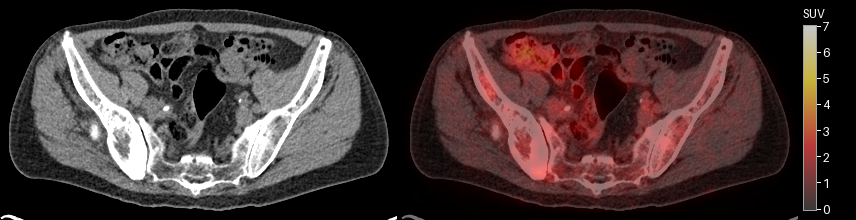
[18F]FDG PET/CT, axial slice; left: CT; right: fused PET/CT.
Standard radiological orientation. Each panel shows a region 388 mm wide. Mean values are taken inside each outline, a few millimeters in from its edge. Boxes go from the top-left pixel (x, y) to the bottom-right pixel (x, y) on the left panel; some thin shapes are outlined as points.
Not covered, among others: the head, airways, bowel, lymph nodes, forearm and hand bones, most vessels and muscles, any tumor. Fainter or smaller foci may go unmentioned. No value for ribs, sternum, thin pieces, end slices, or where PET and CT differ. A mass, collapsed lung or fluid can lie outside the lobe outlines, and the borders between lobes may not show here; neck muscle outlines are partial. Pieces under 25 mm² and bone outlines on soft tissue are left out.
Pelvic level.
| Structure | Location | Uptake |
|---|---|---|
| left iliac artery | (253, 104) to (261, 112) | - |
| right iliac artery | (144, 98) to (157, 101) | - |
| left iliac vein | (238, 107) to (253, 123) | - |
| right iliac vein | (144, 101) to (160, 113) | - |
| right paraspinal muscles | (167, 182) to (187, 192) | - |
| left gluteus maximus | outline (339, 142) (347, 145) (341, 157) (288, 175) (267, 186) (253, 186) (284, 159) | mean SUV 0.6 |
| right gluteus maximus | outline (42, 139) (84, 142) (105, 164) (128, 178) (147, 182) (153, 189) (144, 192) (121, 186) (83, 167) (57, 160) (42, 146) | mean SUV 0.7 |
| left gluteus medius | (282, 64) to (357, 154) | mean SUV 0.8 |
| right gluteus medius | (33, 65) to (84, 141) | mean SUV 0.8 |
| left gluteus minimus | outline (330, 51) (335, 51) (340, 58) (334, 84) (327, 97) (312, 112) (301, 117) (324, 81) (325, 61) | mean SUV 0.8 |
| right gluteus minimus | outline (57, 53) (63, 54) (70, 81) (92, 111) (92, 120) (82, 117) (57, 78) (54, 67) | mean SUV 0.8 |
| left iliopsoas muscle | (253, 44) to (317, 109) | mean SUV 0.8 |
| right iliopsoas muscle | (84, 54) to (146, 104) | mean SUV 0.9 |
| left iliac bone | outline (324, 38) (330, 42) (330, 47) (317, 93) (290, 125) (277, 154) (260, 174) (250, 177) (247, 175) (248, 159) (259, 132) (259, 122) (270, 111) (286, 105) (298, 92) (319, 42) | mean SUV 1.5 |
| right iliac bone | outline (65, 33) (72, 39) (73, 47) (98, 89) (114, 104) (129, 111) (140, 128) (146, 145) (146, 161) (140, 177) (130, 177) (114, 160) (104, 124) (74, 86) (62, 46) | mean SUV 1.6 |
| sacrum | outline (142, 121) (160, 139) (163, 144) (161, 158) (168, 164) (178, 164) (184, 156) (201, 155) (210, 158) (214, 165) (229, 164) (233, 158) (234, 142) (245, 128) (257, 124) (258, 130) (247, 155) (246, 174) (238, 179) (237, 184) (219, 181) (199, 190) (198, 194) (193, 194) (189, 187) (175, 180) (154, 180) (147, 170) (150, 148) | mean SUV 1.3 |